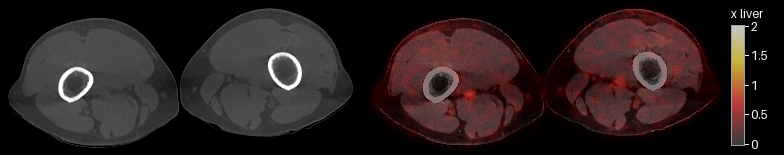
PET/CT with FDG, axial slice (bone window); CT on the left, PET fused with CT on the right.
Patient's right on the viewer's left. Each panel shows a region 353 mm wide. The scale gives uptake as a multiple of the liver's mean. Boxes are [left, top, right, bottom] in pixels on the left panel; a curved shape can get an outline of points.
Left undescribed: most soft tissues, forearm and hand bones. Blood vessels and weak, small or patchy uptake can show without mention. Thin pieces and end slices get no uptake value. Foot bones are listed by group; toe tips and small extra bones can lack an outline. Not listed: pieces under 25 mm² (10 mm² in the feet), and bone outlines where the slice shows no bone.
The slice passes through the thighs.
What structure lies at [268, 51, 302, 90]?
Left femur, mean uptake 0.1 times the liver's.
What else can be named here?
Right femur: [57, 65, 93, 102]; mean uptake 0.1 times the liver's